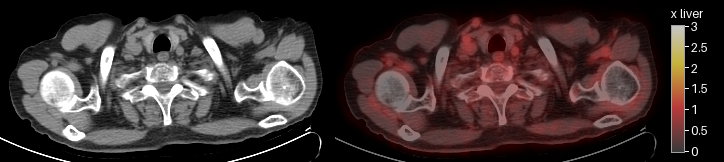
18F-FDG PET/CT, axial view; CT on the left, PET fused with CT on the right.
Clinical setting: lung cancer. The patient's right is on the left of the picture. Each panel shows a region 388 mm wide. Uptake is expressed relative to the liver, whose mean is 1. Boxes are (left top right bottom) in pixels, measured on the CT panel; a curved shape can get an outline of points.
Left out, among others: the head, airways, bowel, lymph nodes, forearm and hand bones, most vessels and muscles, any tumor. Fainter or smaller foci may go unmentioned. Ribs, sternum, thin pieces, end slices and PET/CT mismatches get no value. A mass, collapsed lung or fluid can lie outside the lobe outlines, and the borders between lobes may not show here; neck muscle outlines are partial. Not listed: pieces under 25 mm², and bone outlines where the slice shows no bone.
The slice passes through the thoracic inlet.
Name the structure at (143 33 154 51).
Right lobe of the thyroid.
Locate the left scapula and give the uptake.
At (235 82 268 101) and (260 115 285 127); about 0.3 x liver.
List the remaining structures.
Left humerus: (263 61 305 105); about 0.1 x liver
Vertebrae (parts of two levels): (147 64 176 82) and (172 84 197 99) and (131 85 154 101) and outline 172,89 180,91 169,104 170,122 164,124 163,111 156,99 148,92 155,90 164,95; about 0.6 x liver
Left lobe of the thyroid: (168 30 178 47)
Right humerus: (41 70 75 108); about 0.1 x liver
Left clavicle: (205 39 222 67)
Right ribs: (117 75 134 87) and (125 92 131 98)
Left paraspinal muscles: (172 98 192 120); about 0.4 x liver
Left ribs: (197 70 211 79) and (185 81 205 94)
Right clavicle: (101 48 112 80)
Right paraspinal muscles: (137 100 159 121); about 0.4 x liver
Right scapula: (59 88 100 111) and (63 125 83 140); about 0.2 x liver